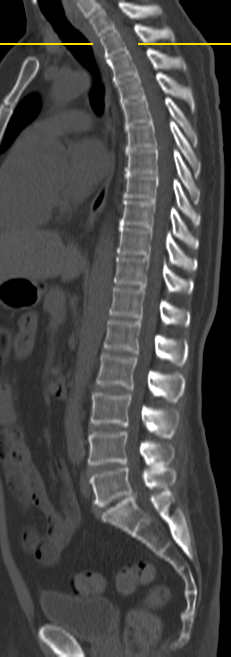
The yellow line on this side view shows where the following axial slice lies.
The line crosses the T2 vertebral body.
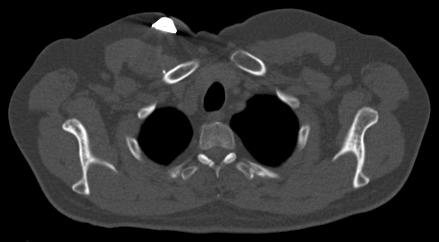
Axial CT, bone window.
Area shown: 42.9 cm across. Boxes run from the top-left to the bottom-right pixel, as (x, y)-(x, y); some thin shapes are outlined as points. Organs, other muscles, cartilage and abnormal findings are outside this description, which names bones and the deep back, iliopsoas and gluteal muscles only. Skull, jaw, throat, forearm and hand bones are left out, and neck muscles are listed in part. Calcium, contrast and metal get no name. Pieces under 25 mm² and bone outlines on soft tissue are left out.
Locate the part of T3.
At (236, 163)-(252, 177) and (181, 166)-(197, 179) and (198, 153)-(214, 163) and (224, 152)-(235, 162).
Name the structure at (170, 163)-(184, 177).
Right 3rd rib.
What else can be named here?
Right 1st rib: (138, 104)-(155, 119)
Right deep back muscles: (179, 167)-(212, 196)
Left clavicle: (231, 50)-(265, 75)
Left 3rd rib: (245, 161)-(277, 176)
Left scapula: (335, 107)-(378, 188)
Left deep back muscles: (221, 169)-(252, 196)
Right 2nd rib: (127, 137)-(140, 160)
Right clavicle: (163, 59)-(199, 83)
Left 1st rib: (276, 90)-(298, 108)
Left 2nd rib: (298, 126)-(308, 148)
Right scapula: outline (72, 118) (85, 128) (92, 153) (114, 166) (117, 172) (115, 174) (100, 164) (94, 165) (88, 171) (88, 195) (72, 188) (82, 175) (78, 142) (62, 128) (63, 123)
T2 vertebra: (199, 121)-(234, 148) and (201, 161)-(221, 176) and (225, 160)-(234, 163)